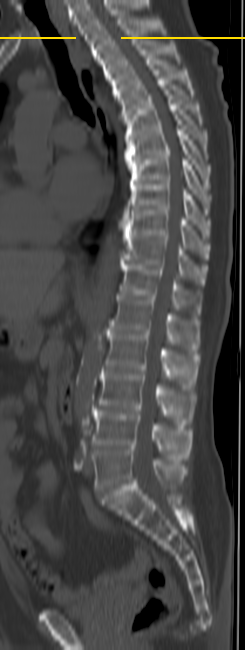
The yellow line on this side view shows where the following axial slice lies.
The line runs through the body of T2.
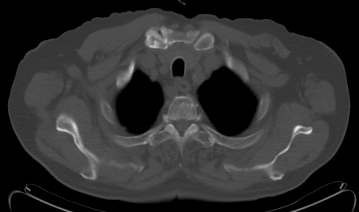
Axial CT, bone window.
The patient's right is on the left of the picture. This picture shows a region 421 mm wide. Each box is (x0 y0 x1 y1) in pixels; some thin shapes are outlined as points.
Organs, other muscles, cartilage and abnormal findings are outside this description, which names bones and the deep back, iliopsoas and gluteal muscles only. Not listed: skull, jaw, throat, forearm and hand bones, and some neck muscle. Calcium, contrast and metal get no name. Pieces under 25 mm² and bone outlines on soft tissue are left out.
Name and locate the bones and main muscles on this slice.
On this slice:
- T2 vertebra: (167 96 196 119)
- Part of T3: (150 124 212 147)
- Left 1st rib: (225 54 247 80)
- Left 2nd rib: (258 97 268 119)
- Left 3rd rib: outline 202,124 224,137 243,138 259,131 260,134 250,145 232,148 216,142
- Right 1st rib: (117 62 133 87)
- Right 2nd rib: (100 101 111 122)
- Right 3rd rib: outline 161,123 162,126 143,144 125,146 114,140 114,136 140,136 and (163 114 168 123)
- Sternum: (159 27 199 44)
- Left clavicle: (193 32 213 50)
- Right clavicle: (145 28 168 49)
- Left scapula: outline 297,125 311,127 312,130 309,134 296,135 288,149 277,157 273,168 282,174 280,178 273,179 260,169 227,170 229,166 270,162 287,146
- Right scapula: outline 63,113 75,121 83,144 91,152 112,159 136,160 137,165 116,167 103,162 98,167 95,178 84,177 82,172 89,164 87,158 68,133 56,129 57,119
- Left deep back muscles: (185 142 213 168)
- Right deep back muscles: (150 140 176 168)